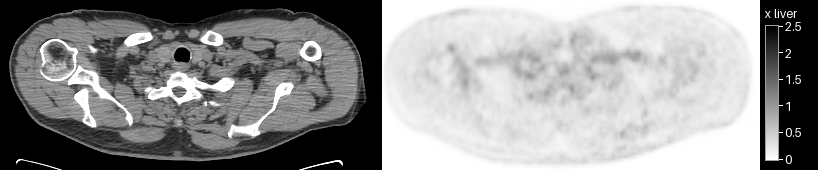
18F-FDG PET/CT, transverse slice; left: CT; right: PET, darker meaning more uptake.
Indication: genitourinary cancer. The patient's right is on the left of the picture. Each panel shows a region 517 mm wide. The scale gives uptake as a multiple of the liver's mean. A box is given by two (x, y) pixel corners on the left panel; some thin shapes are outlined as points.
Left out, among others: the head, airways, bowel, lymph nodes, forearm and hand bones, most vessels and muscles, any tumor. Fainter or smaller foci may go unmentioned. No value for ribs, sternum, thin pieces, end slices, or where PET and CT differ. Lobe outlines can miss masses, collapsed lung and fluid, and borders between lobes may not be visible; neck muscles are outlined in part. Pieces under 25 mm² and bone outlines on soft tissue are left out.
Lower neck and top of the chest.
The left thyroid lobe is at (192, 50)-(201, 63). The right thyroid lobe is at (161, 49)-(170, 62). Left deep back muscles, (184, 102)-(207, 124), mean uptake 0.3 times the liver's. The right deep back muscles are at (151, 100)-(174, 121), mean uptake 0.3 times the liver's. Left clavicle (201, 31)-(223, 45): mean uptake 0.4 times the liver's. Right clavicle (124, 32)-(152, 46): mean uptake 0.4 times the liver's. Left humerus, (300, 41)-(321, 60), mean uptake 0.4 times the liver's. Right humerus, (40, 39)-(77, 80), mean uptake 0.3 times the liver's. Left scapula outline (283, 82) (290, 82) (291, 90) (278, 99) (274, 109) (259, 125) (257, 134) (238, 131) (229, 134) (231, 125) (243, 126) (255, 123) (269, 111) (273, 105) (276, 88): mean uptake 0.4 times the liver's. Right scapula, outline (78, 65) (97, 72) (101, 87) (113, 99) (123, 103) (128, 111) (132, 118) (131, 127) (128, 125) (127, 114) (122, 112) (120, 106) (114, 102) (99, 99) (94, 91) (88, 95) (88, 106) (95, 125) (84, 122) (83, 110) (74, 98) (81, 86) (67, 82) and (88, 46)-(95, 52), mean uptake 0.5 times the liver's. Vertebrae (parts of two levels) (171, 72)-(184, 77) and (149, 77)-(201, 102): mean uptake 0.7 times the liver's. The right rib is at (145, 87)-(151, 92). The left rib is at (197, 78)-(233, 91).